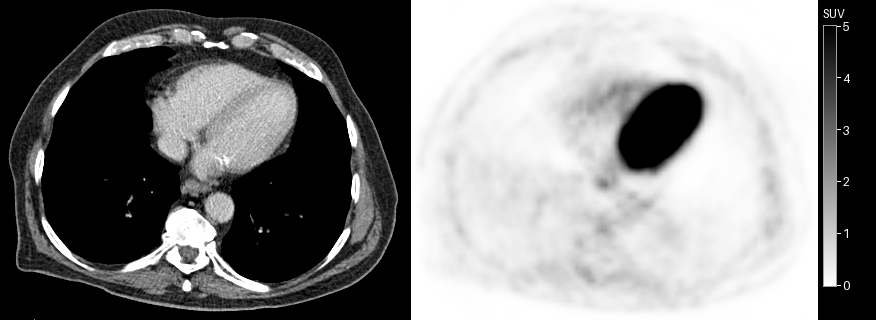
18F-FDG PET/CT, transverse slice; left: CT; right: PET, darker meaning more uptake.
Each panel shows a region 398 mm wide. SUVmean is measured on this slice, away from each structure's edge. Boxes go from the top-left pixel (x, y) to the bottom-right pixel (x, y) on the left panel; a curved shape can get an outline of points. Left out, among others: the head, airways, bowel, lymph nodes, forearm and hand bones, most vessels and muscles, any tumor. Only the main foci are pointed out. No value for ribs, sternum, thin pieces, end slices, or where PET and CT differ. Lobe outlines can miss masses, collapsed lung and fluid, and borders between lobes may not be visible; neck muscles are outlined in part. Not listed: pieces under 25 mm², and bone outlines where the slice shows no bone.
The slice passes through the chest.
Left lower lobe (223, 140) to (351, 282): SUVmean 0.3. Right lower lobe (43, 131) to (179, 262): SUVmean 0.4. Right middle lobe, (46, 48) to (172, 156), SUVmean 0.2. Left upper lobe, (284, 66) to (349, 150), SUVmean 0.2. Myocardium outline (267, 80) (283, 80) (295, 89) (299, 97) (297, 120) (283, 144) (263, 164) (251, 170) (230, 170) (229, 163) (259, 151) (286, 124) (292, 107) (289, 91) (283, 87) (261, 91) (212, 137) (209, 144) (206, 125) (238, 95): above SUV 5, the top of the scale. Left atrium at (195, 146) to (225, 173). The right atrium is at (152, 92) to (197, 157), SUVmean 1.0. Left ventricle (209, 88) to (291, 164): above SUV 5, the top of the scale. Right ventricle (175, 63) to (269, 127): SUVmean 1.5. Aorta, (204, 192) to (234, 222), SUVmean 1.1. Inferior vena cava at (158, 138) to (186, 160). Left deep back muscles (192, 271) to (237, 296): SUVmean 0.9. Right deep back muscles (132, 265) to (180, 288): SUVmean 0.9. Vertebrae (parts of three levels): (173, 211) to (210, 239) and (169, 248) to (179, 259) and (196, 249) to (208, 262) and (166, 255) to (206, 273) and (183, 280) to (189, 290). Right ribs at (52, 88) to (68, 116) and (35, 151) to (43, 182) and outline (43, 218) (69, 253) (79, 263) (92, 268) (92, 270) (72, 261) (53, 244) (44, 228) and outline (164, 237) (168, 239) (170, 246) (160, 257) (142, 267) (127, 268) (160, 247). Left ribs: (313, 71) to (322, 80) and (347, 117) to (356, 147) and (352, 174) to (359, 202) and (318, 229) to (348, 268) and outline (213, 242) (217, 255) (234, 272) (250, 282) (265, 286) (266, 290) (253, 290) (220, 275) (207, 253) (208, 246).